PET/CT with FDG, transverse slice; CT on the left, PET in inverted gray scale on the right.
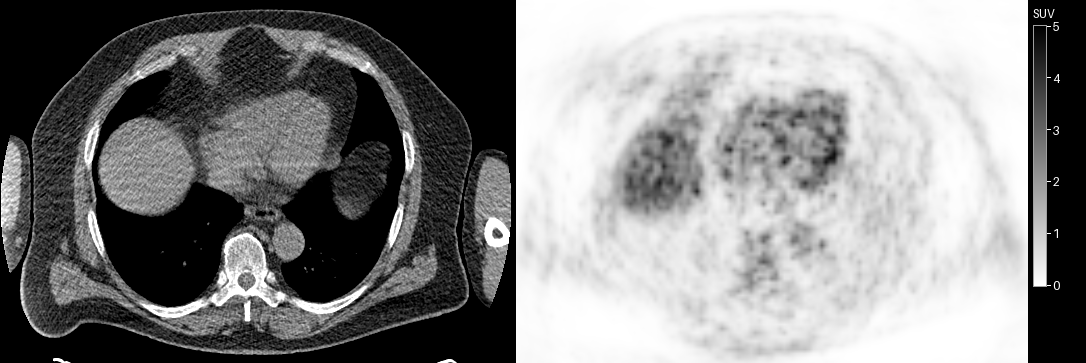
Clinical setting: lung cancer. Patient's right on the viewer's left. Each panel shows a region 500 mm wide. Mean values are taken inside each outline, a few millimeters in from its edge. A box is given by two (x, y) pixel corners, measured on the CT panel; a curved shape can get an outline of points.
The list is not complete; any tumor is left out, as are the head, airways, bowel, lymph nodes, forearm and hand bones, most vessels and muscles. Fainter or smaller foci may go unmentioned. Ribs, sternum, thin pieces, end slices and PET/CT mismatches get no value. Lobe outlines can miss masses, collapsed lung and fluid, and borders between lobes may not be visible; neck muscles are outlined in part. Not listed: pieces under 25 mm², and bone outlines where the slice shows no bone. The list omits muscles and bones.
Lower chest and upper abdomen.
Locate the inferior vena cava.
At (223, 181)-(242, 191) and (208, 178)-(220, 189).
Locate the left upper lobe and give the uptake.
At (342, 69)-(399, 153); SUVmean 0.5.
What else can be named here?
Right lower lobe: (94, 157)-(242, 305); SUVmean 0.6
Left lower lobe: (282, 138)-(404, 300); SUVmean 0.7
Left ventricle: (272, 109)-(320, 177); SUVmean 2.3
Myocardium: outline (304, 95) (320, 96) (330, 104) (333, 126) (322, 163) (314, 176) (303, 185) (288, 188) (264, 169) (260, 147) (281, 115); SUVmean 2.7
Aorta: (272, 223)-(305, 260); SUVmean 1.7
Liver: (98, 118)-(194, 214); SUVmean 2.6
Right atrium: (198, 132)-(256, 189); SUVmean 1.9
Right middle lobe: outline (158, 72) (166, 72) (166, 79) (148, 105) (139, 114) (118, 123) (100, 143) (107, 116) (124, 93) (138, 81); SUVmean 0.5
Spleen: (345, 203)-(351, 212)
Right ventricle: (217, 90)-(303, 152); SUVmean 2.1